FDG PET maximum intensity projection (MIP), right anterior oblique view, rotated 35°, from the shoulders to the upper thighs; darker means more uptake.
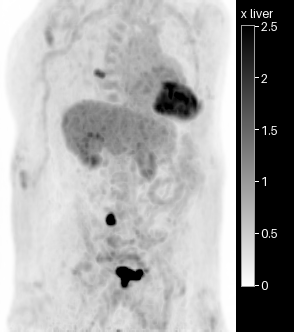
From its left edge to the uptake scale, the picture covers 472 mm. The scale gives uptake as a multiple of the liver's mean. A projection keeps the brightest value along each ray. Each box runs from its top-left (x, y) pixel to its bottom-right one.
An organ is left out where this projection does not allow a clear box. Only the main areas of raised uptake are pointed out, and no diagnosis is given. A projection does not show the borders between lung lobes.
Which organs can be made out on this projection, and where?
Heart (120, 69) to (200, 122): peak above 2.5 times the liver's mean, the top of the scale. Liver (59, 100) to (172, 162): projected value about 1.1 x the liver's mean. Right kidney, (75, 124) to (108, 172), peak uptake 1.9 times the liver's mean. Left kidney, (130, 139) to (160, 182), peak uptake 1.4 times the liver's mean. Urinary bladder, (111, 266) to (148, 287), peak above 2.5 times the liver's mean, the top of the scale.
Focal uptake in the right lung field, in or next to the right middle lobe, at (94, 69) to (105, 77): peak uptake 1.9 times the liver's mean.
Further areas of uptake project over the abdomen or pelvis at (105, 214) to (116, 225); peak above 2.5 times the liver's mean, the top of the scale.